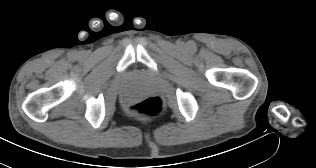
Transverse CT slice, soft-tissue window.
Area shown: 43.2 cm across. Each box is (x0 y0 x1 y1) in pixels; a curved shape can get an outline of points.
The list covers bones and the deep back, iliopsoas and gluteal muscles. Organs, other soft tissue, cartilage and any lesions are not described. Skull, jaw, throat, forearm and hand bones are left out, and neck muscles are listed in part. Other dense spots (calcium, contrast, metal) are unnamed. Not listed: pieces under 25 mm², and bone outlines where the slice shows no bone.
Pelvic level.
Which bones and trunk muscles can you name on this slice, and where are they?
| Structure | Location |
|---|---|
| left ischium | (177 89 197 121) |
| left pubis | (137 44 156 69) |
| right ischium | (85 94 104 127) |
| right pubis | (116 45 134 71) |
| left femur | (206 67 257 99) |
| right femur | (22 79 78 122) |
| left gluteus maximus | (157 103 246 145) |
| right gluteus maximus | (36 122 138 147) |
| left iliopsoas muscle | (199 49 221 63) |
| right iliopsoas muscle | (46 59 69 76) |